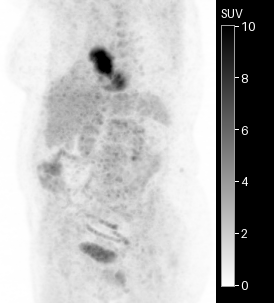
FDG PET maximum intensity projection (MIP), seen from 35° left of the front (left anterior oblique), from the shoulders to the upper thighs; darker means more uptake.
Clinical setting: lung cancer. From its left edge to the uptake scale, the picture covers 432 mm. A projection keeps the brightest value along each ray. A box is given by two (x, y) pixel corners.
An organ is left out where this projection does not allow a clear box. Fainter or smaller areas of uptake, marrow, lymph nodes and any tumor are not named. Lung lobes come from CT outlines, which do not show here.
| Structure | Location | Uptake |
|---|---|---|
| liver | (41, 73)-(128, 150) | projected value about SUV 2.9 |
| spleen | (125, 89)-(171, 128) | projected value about SUV 2.2 |
| right kidney | (74, 109)-(107, 161) | peak SUV 4.4 in this picture |
| left kidney | (122, 121)-(149, 167) | peak SUV 5.6 in this picture |
| urinary bladder | (78, 241)-(119, 266) | peak SUV 6.3 in this picture |
An area of increased uptake lies in the chest, right of the midline, covering (87, 44)-(116, 80); peak above SUV 10, the top of the scale.
Further areas of uptake project over the abdomen or pelvis at (44, 163)-(61, 176) and (107, 223)-(117, 230); highest among them: peak SUV 5.6 in this picture.